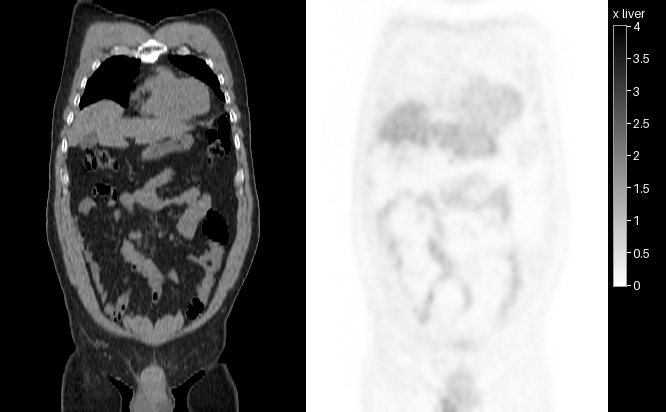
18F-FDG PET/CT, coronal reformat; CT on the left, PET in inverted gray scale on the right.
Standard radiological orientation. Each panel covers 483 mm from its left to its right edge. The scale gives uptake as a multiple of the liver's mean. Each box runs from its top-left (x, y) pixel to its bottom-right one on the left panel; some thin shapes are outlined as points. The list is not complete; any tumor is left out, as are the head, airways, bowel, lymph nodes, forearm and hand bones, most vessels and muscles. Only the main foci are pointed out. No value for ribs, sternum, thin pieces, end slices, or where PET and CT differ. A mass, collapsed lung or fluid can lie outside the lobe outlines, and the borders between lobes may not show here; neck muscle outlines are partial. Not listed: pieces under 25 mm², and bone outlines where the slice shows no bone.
The plane lies in the front part of the trunk.
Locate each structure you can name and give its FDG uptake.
Anatomy and uptake:
Gallbladder: (80, 134) to (96, 149); mean uptake 1.0 times the liver's
Liver: (68, 100) to (190, 149); mean uptake on this slice 0.9 times the whole liver's mean
Right middle lobe: (80, 75) to (135, 105); mean uptake 0.2 times the liver's
Left upper lobe: outline (170, 56) (194, 56) (195, 59) (205, 62) (207, 68) (217, 78) (223, 99) (221, 96) (217, 96) (214, 87) (210, 83) (206, 83) (205, 80) (200, 80) (199, 77) (190, 74) (189, 71) (184, 71) (183, 68) (178, 68) (177, 65) (174, 65) (174, 62) (170, 61); mean uptake 0.1 times the liver's
Right upper lobe: (95, 56) to (139, 77); mean uptake 0.2 times the liver's
Stomach: (143, 131) to (193, 158); mean uptake 0.8 times the liver's
Myocardium: (174, 78) to (210, 114)
Left ventricle: (182, 84) to (206, 111); mean uptake 0.6 times the liver's
Right ventricle: (141, 69) to (190, 121); mean uptake 0.5 times the liver's
Sternum: (137, 41) to (165, 61)
Right ribs: (93, 62) to (99, 68) and (81, 78) to (85, 86) and (75, 97) to (79, 105) and (67, 112) to (72, 124) and (62, 140) to (66, 152)
Left ribs: (206, 59) to (212, 68) and (218, 75) to (223, 83) and (224, 94) to (229, 102) and (230, 112) to (235, 121) and (235, 134) to (239, 149)